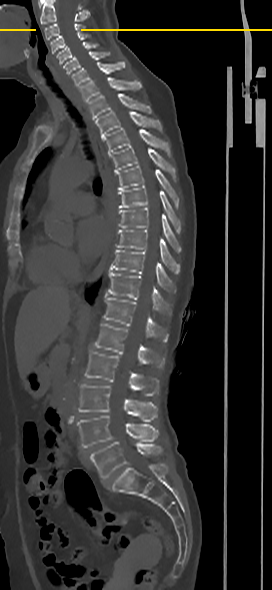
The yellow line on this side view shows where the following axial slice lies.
The slice is at C3.
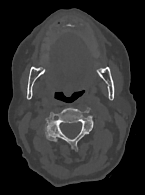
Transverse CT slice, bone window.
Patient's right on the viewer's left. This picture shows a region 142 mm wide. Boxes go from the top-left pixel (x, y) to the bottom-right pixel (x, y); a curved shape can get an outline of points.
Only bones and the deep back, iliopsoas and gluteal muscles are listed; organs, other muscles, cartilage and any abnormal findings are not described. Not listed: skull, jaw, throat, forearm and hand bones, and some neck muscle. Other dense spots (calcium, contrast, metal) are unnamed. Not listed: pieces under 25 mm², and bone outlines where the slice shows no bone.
Structures:
- C3 vertebra: (45, 107) to (95, 150)